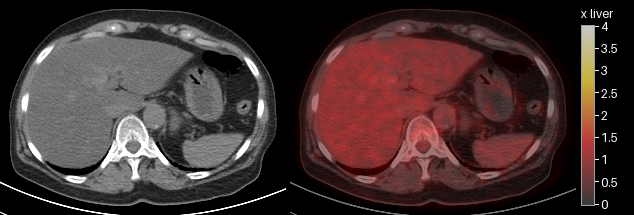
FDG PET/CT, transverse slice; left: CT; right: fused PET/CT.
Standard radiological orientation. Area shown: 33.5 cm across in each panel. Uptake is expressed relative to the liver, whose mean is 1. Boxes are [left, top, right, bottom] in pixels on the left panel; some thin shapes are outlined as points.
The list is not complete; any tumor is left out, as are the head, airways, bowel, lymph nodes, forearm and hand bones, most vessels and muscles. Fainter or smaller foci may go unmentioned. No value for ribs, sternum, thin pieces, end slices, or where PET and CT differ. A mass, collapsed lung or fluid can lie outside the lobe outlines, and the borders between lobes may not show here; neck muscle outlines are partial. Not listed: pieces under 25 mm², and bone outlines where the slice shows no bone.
The slice passes through the abdomen.
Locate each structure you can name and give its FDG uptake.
The liver is at [28, 36, 192, 166], here 1.0 times the whole liver's mean. Lower lobe of the right lung at [67, 171, 77, 174]. Spleen, [182, 134, 242, 166], about 0.8 x liver. Stomach with its contents [186, 67, 223, 120] and [170, 111, 181, 129]: about 0.4 x liver. Aorta [143, 104, 164, 129]: about 0.7 x liver. IVC at [108, 104, 125, 116]. Portal or splenic vein: [109, 68, 117, 87]. The left paraspinal muscles are at [139, 161, 180, 186], about 0.4 x liver. The right paraspinal muscles are at [90, 162, 130, 190], about 0.5 x liver. The vertebrae (parts of two levels) are at [112, 116, 155, 161] and [128, 160, 138, 178], about 1.1 x liver. Right ribs: [36, 47, 51, 63] and [22, 94, 27, 111] and [100, 143, 114, 168] and [29, 144, 41, 161] and [66, 176, 85, 183]. Left ribs at [246, 59, 258, 77] and [258, 100, 262, 117] and [148, 139, 169, 165] and [235, 141, 248, 159] and [186, 172, 207, 178].